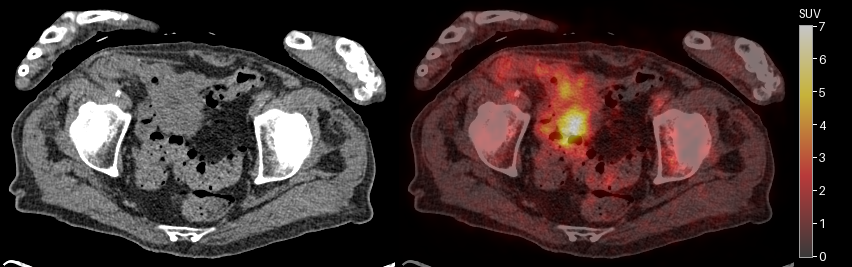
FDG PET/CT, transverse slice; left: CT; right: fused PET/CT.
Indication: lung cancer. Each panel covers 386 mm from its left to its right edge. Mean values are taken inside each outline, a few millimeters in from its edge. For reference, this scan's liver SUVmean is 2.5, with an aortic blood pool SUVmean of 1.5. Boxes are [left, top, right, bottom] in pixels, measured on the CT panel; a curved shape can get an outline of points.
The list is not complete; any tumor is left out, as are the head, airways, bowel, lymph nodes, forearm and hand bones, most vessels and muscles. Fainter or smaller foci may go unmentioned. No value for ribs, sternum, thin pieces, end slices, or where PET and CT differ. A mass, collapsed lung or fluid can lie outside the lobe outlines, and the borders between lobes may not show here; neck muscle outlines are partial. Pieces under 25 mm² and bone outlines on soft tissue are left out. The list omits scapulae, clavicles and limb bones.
Pelvis.
Structures:
Left iliac artery: [257, 90, 271, 106]
Right iliac artery: [105, 82, 120, 95]
Left iliac vein: [249, 100, 261, 115]
Right iliac vein: [120, 93, 131, 107]
Left gluteus maximus: [222, 182, 353, 239]; SUVmean 0.7
Right gluteus maximus: outline 35,168 82,183 147,224 156,233 156,238 146,238 124,227 98,221 79,210 52,203 38,189; SUVmean 0.7
Left gluteus medius: [315, 125, 362, 181]; SUVmean 0.6
Right gluteus medius: [23, 111, 59, 169]; SUVmean 0.6
Left gluteus minimus: outline 334,116 341,120 338,141 318,166 303,172 303,163 322,142 329,119; SUVmean 0.7
Right gluteus minimus: outline 51,105 56,105 60,126 73,143 80,161 66,155 52,138 46,122; SUVmean 0.6
Left iliopsoas: [271, 90, 321, 110]; SUVmean 0.7
Right iliopsoas: [68, 77, 116, 102]; SUVmean 1.0
Left hip bone: [254, 108, 311, 184]; SUVmean 1.2
Right hip bone: [71, 102, 130, 176]; SUVmean 1.2
Sacrum: [158, 225, 213, 241]
Further areas of uptake in the abdomen or pelvis: [159, 107, 187, 146]; peak above SUV 7, the top of the scale.